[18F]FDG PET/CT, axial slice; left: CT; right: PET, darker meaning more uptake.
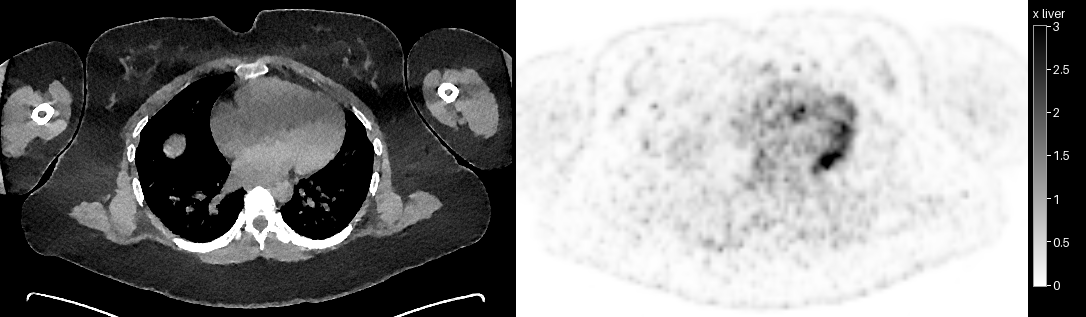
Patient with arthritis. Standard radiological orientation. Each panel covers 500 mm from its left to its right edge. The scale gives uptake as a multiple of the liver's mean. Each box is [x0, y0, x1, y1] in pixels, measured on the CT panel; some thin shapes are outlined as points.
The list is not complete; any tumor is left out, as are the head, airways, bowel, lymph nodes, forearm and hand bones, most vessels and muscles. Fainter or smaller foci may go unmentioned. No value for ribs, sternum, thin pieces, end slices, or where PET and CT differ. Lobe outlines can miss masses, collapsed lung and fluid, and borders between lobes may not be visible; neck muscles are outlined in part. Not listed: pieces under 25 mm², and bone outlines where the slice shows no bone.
Lower chest and upper abdomen.
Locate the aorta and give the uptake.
At [273, 182, 292, 202]; mean uptake 0.8 times the liver's.
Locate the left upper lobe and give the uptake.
At [321, 111, 374, 179]; mean uptake 0.3 times the liver's.
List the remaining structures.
Vertebrae (parts of two levels): [233, 190, 289, 242] and [255, 236, 263, 250]
Sternum: [235, 61, 267, 78]
Right ribs: [132, 117, 146, 137] and [127, 146, 134, 162] and [134, 180, 143, 207] and outline 242,212 245,218 243,225 223,246 194,251 180,247 177,242 214,241 235,224
Right atrium: [211, 106, 256, 154]; mean uptake 0.8 times the liver's
Right ventricle: [235, 77, 316, 127]; mean uptake 0.9 times the liver's
Liver: [161, 136, 188, 162]
Myocardium: outline 312,95 330,98 339,108 344,118 344,134 331,159 303,173 295,170 294,165 319,157 334,139 335,120 331,109 322,102 312,102 301,108 290,124 271,127 271,123 295,101; mean uptake 1.7 times the liver's
Left atrium: [235, 143, 293, 179]; mean uptake 0.9 times the liver's
Right lower lobe: [135, 142, 244, 242]; mean uptake 0.3 times the liver's
Right humerus: [30, 102, 52, 124]; mean uptake 0.3 times the liver's
Left humerus: [439, 82, 458, 101]; mean uptake 0.2 times the liver's
Left lower lobe: [281, 173, 370, 239]; mean uptake 0.4 times the liver's
Left deep back muscles: [266, 237, 297, 257]; mean uptake 0.2 times the liver's
Left ventricle: [266, 103, 334, 164]; mean uptake 1.3 times the liver's
Right middle lobe: [138, 74, 231, 150]; mean uptake 0.2 times the liver's
Right deep back muscles: [224, 235, 257, 257]; mean uptake 0.3 times the liver's
Left ribs: [354, 109, 370, 130] and [374, 140, 380, 154] and [369, 174, 377, 196] and outline 277,213 294,233 311,240 325,240 343,229 350,230 336,244 304,247 295,244 280,230 275,222